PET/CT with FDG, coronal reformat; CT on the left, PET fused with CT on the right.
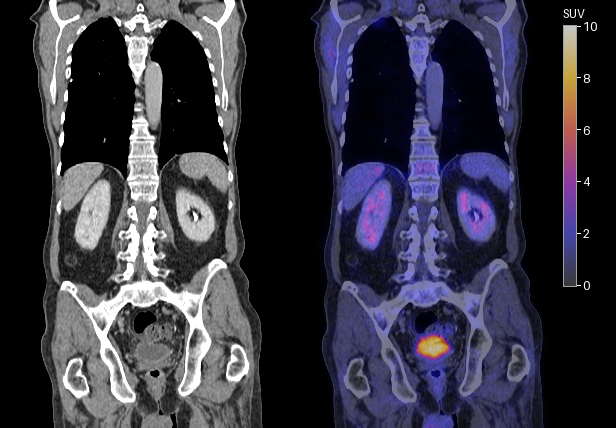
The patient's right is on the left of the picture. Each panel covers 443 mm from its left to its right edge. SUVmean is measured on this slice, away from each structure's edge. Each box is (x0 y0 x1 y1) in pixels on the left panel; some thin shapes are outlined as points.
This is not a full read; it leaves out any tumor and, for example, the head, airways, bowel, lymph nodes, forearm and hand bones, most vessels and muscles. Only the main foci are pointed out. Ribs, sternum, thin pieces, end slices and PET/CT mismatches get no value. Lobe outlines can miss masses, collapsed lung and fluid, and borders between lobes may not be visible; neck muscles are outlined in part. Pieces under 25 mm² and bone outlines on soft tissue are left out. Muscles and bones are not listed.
The plane lies in the back part of the trunk.
| Structure | Location | Uptake |
|---|---|---|
| bladder | (134 332 169 359) | SUV up to 9.5 here |
| left kidney | (175 188 214 239) | mean SUV 2.6 |
| right kidney | (74 178 109 249) | mean SUV 2.7 |
| liver | (62 161 103 209) | mean SUV 2.0 |
| lower lobe of the left lung | (159 71 227 166) and (151 56 153 59) | mean SUV 0.3 |
| lower lobe of the right lung | (62 75 133 175) | mean SUV 0.3 |
| upper lobe of the left lung | (151 23 213 93) | mean SUV 0.3 |
| upper lobe of the right lung | (68 19 129 104) | mean SUV 0.3 |
| spleen | (179 152 227 190) | mean SUV 1.8 |
| aorta | (144 62 162 127) | mean SUV 1.4 |
Increased uptake in or close to the left kidney lies at (181 195 184 204) and (201 205 204 209); highest among them: SUV up to 4.6 here. On PET there is increased uptake at (87 238 92 239) and (99 193 100 196), in or next to the right kidney (brightest of these: SUV up to 4.3 here).
Focal uptake at the level of the chest, 14 cm right of the midline, at (49 53 51 55): SUV up to 2.8 here.